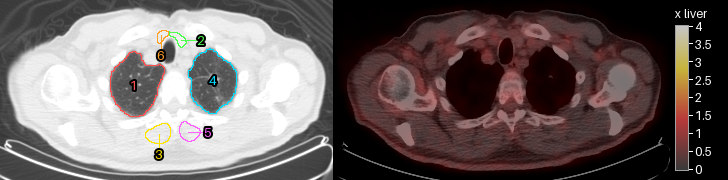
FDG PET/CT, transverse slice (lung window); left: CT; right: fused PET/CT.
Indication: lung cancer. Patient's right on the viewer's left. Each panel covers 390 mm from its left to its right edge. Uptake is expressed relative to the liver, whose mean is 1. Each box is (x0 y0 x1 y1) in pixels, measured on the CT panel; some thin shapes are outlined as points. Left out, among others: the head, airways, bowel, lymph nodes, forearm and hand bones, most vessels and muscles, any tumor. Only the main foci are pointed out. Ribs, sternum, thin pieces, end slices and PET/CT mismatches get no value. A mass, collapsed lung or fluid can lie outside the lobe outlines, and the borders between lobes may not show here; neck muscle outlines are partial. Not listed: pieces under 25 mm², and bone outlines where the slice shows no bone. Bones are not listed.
The slice passes through the thoracic inlet.
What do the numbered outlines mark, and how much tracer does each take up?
1: right upper lobe, mean uptake 0.2 times the liver's
2: left thyroid lobe
3: right deep back muscles, mean uptake 0.3 times the liver's
4: left upper lobe, mean uptake 0.2 times the liver's
5: left deep back muscles, mean uptake 0.4 times the liver's
6: right thyroid lobe